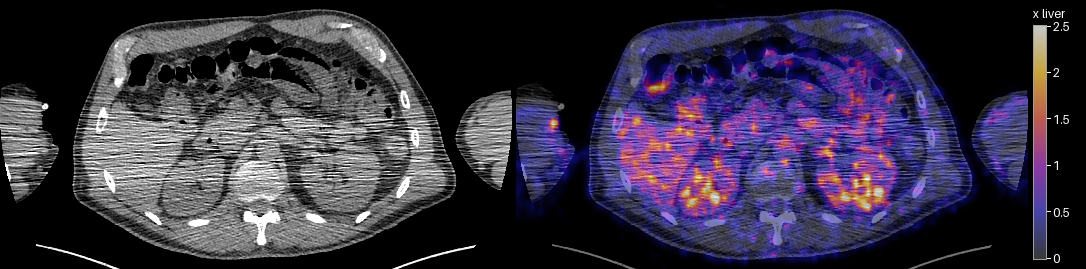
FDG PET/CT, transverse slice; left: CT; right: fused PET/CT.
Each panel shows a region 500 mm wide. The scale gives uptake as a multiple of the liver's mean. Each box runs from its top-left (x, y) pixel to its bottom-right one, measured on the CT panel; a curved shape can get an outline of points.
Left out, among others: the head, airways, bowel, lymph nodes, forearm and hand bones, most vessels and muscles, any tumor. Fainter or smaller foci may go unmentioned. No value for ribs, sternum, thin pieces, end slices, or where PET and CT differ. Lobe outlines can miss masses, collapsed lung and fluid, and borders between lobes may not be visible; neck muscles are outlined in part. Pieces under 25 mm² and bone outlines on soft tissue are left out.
Abdominal level.
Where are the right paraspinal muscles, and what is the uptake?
At (180, 219) to (256, 248); about 0.2 x liver.
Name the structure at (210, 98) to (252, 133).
Pancreas, about 0.8 x liver.
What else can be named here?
Left ribs: (401, 92) to (408, 108) and (412, 130) to (417, 145) and (397, 179) to (408, 197) and (355, 212) to (368, 222) and (306, 213) to (323, 222)
Right ribs: (97, 110) to (106, 131) and (104, 172) to (114, 191) and (146, 213) to (160, 223) and (191, 219) to (208, 226)
Left kidney: (299, 151) to (378, 211); about 1.4 x liver
IVC: (219, 134) to (244, 151); about 0.4 x liver
Vertebrae (parts of two levels): (244, 212) to (250, 218) and outline (266, 213) (273, 215) (274, 222) (269, 220) (265, 223) (263, 227) (265, 242) (258, 243) (258, 226) (246, 219) (249, 215) (262, 216)
Left paraspinal muscles: (268, 216) to (345, 246); about 0.2 x liver
Right kidney: (163, 158) to (223, 216); about 1.3 x liver
Aorta: (256, 138) to (278, 159); about 0.9 x liver
Liver: (103, 101) to (183, 213); here 1.1 times the whole liver's mean
Gallbladder: (133, 98) to (151, 110)
Increased uptake in or close to the left kidney lies at (324, 193) to (333, 199), (338, 195) to (353, 209) and (358, 188) to (366, 198); brightest of these: peak above the display maximum of 2.5 x liver. On PET there is increased uptake at (172, 199) to (179, 206), (187, 182) to (194, 193) and (194, 192) to (203, 203), in or next to the right kidney (highest among them: peak above the display maximum of 2.5 x liver).